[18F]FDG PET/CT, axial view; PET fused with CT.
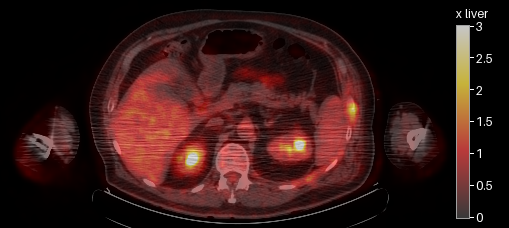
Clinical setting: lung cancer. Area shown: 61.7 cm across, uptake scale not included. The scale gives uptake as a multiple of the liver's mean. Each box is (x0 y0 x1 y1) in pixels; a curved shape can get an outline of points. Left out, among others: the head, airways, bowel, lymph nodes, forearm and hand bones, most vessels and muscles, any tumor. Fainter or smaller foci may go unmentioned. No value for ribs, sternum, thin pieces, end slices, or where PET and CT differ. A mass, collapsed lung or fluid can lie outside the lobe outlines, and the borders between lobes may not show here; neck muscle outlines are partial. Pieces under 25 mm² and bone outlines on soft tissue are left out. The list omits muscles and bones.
Abdominal level.
Left adrenal at (263 119 274 126). Gallbladder, (169 76 199 101), about 0.4 x liver. Left kidney (268 130 311 160): about 1.6 x liver. Right kidney (179 144 204 173): about 2.8 x liver. Liver (113 59 205 183): mean uptake on this slice 1.0 times the whole liver's mean. The pancreas is at (222 82 315 111), about 0.4 x liver. Spleen (314 95 347 165): about 0.8 x liver. The stomach with its contents is at (199 29 262 90), about 0.2 x liver. Aorta at (238 123 252 133). IVC: (207 117 223 125). Portal or splenic vein: outline 249,96 252,96 253,97 255,97 258,102 269,102 270,101 270,100 270,101 271,102 279,102 280,103 283,104 283,106 282,107 272,107 271,106 267,106 266,105 265,105 264,104 262,104 257,101 239,101 239,100 241,98 244,98 245,97 248,97 and (208 100 233 110).
On PET there is increased uptake at (294 140 304 150), in or next to the left kidney (peak above the display maximum of 3 x liver). On PET there is increased uptake at (186 151 198 166), in or next to the right kidney (peak above the display maximum of 3 x liver).
There is also increased uptake at (350 105 355 113) (up to 2.6 x liver).